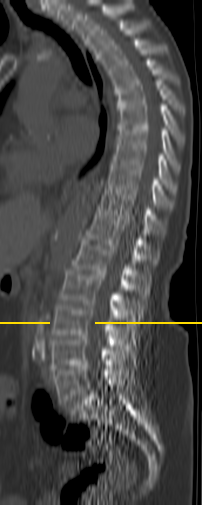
Sagittal CT along the spine; the yellow line, broken over the vertebra, marks the level of the next picture.
Level: L3.
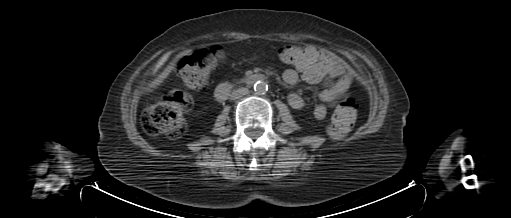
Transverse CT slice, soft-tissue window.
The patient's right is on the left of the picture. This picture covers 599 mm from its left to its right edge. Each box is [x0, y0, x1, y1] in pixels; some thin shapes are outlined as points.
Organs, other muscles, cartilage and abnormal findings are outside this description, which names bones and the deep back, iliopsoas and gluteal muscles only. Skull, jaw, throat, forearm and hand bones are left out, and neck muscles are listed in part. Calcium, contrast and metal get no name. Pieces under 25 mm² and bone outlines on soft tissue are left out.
On this slice:
- Part of L2: [240, 142, 249, 150] and [258, 142, 265, 147] and [250, 160, 255, 166]
- L3 vertebra: [220, 97, 284, 151]
- Left deep back muscles: [260, 145, 307, 178]
- Right deep back muscles: [199, 148, 247, 179]
- Left psoas: [276, 102, 295, 134]
- Right psoas: [214, 108, 229, 135]